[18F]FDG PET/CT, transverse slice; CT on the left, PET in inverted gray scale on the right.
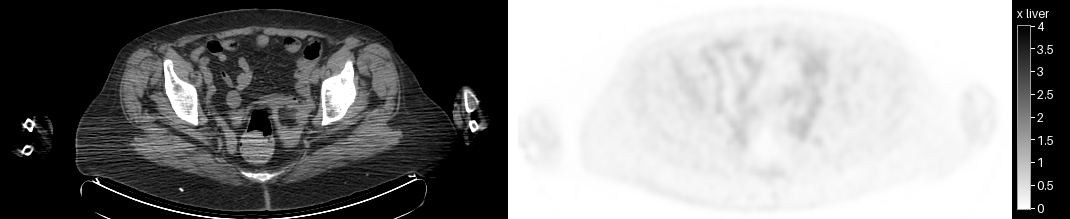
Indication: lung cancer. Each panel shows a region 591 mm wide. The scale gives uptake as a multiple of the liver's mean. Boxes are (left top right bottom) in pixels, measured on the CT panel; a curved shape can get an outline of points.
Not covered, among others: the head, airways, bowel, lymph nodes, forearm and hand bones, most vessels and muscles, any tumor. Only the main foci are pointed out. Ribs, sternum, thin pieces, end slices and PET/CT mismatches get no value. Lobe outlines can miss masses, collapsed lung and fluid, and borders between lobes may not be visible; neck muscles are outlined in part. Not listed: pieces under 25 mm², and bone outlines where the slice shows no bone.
The slice passes through the pelvis.
| Structure | Location | Uptake |
|---|---|---|
| left external iliac or femoral artery | (314 68 318 72) | - |
| right external iliac artery | (200 66 206 72) | - |
| left external iliac or femoral vein | (310 72 318 83) | - |
| right external iliac vein | (204 70 212 84) | - |
| left gluteus maximus | outline 384,117 397,133 396,141 390,146 345,161 306,179 289,178 292,169 305,157 364,124 | about 0.2 x liver |
| right gluteus maximus | (134 125 237 184) | about 0.3 x liver |
| left gluteus medius | (363 56 395 120) | about 0.3 x liver |
| right gluteus medius | (122 66 153 124) | about 0.4 x liver |
| left gluteus minimus | (347 56 369 118) | about 0.3 x liver |
| right gluteus minimus | (147 61 176 118) | about 0.3 x liver |
| left iliopsoas muscle | (322 43 351 76) | about 0.3 x liver |
| right iliopsoas muscle | (165 50 200 87) | about 0.4 x liver |
| left iliac bone and acetabulum | (322 61 355 124) | about 0.4 x liver |
| right iliac bone | (163 60 196 124) | about 0.5 x liver |
| coccyx or lowest sacrum | (241 170 276 180) | - |